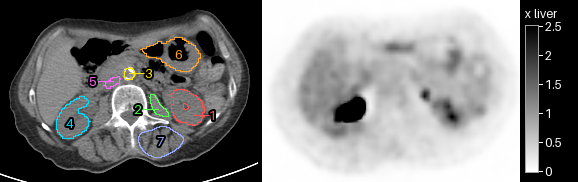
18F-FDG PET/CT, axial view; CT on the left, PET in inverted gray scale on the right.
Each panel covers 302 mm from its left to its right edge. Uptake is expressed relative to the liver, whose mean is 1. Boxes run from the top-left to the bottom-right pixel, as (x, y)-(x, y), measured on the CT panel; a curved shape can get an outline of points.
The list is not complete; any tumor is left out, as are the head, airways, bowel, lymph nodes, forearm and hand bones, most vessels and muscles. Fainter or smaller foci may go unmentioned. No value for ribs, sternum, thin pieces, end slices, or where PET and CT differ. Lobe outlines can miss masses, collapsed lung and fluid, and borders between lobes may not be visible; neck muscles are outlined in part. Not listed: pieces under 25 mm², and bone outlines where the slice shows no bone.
Abdominal level.
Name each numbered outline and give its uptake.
1: left kidney, mean uptake 1.3 times the liver's
2: left psoas
3: aorta
4: right kidney, mean uptake 1.6 times the liver's
5: inferior vena cava
6: stomach, mean uptake 0.8 times the liver's
7: left deep back muscles, mean uptake 0.3 times the liver's
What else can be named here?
Gallbladder: (76, 39)-(83, 45)
Liver: (37, 37)-(82, 124) and (132, 35)-(159, 47); here 1.1 times the whole liver's mean
Right deep back muscles: (80, 132)-(129, 160); mean uptake 0.5 times the liver's
Right psoas: (94, 98)-(107, 122)
Vertebra: outline (127, 85) (141, 90) (145, 110) (150, 117) (167, 122) (138, 122) (132, 128) (132, 136) (131, 130) (124, 123) (106, 126) (113, 115) (114, 91); mean uptake 0.7 times the liver's
Right ribs: (29, 91)-(33, 102) and (42, 123)-(49, 130)
Left ribs: (230, 79)-(235, 94) and (208, 114)-(218, 123)
On PET there is increased uptake at (186, 113)-(193, 119), in or next to the left kidney (peak above 2.5 times the liver's mean, the top of the scale). Increased uptake in or close to the right kidney lies at (72, 96)-(103, 122); peak above 2.5 times the liver's mean, the top of the scale.